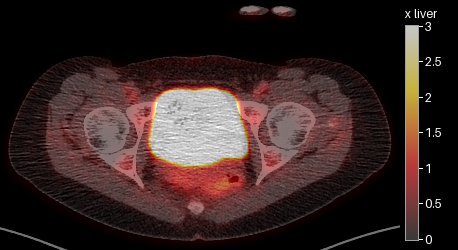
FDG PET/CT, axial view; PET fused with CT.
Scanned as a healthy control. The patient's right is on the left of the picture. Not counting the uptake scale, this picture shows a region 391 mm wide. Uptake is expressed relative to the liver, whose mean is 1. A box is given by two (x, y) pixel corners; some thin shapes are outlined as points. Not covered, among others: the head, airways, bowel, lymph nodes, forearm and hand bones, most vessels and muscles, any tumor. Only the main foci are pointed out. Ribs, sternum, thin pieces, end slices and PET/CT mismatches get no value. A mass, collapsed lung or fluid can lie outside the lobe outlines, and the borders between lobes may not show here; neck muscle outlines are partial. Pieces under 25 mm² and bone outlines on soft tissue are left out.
The slice passes through the pelvis.
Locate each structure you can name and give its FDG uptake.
[{"structure": "bladder", "location": "(184, 89)-(232, 126) and (210, 130)-(235, 142)", "uptake": "peak above the display maximum of 3 x liver"}, {"structure": "left femoral artery", "location": "(259, 81)-(266, 89)"}, {"structure": "right femoral artery", "location": "(126, 83)-(132, 88)"}, {"structure": "left femoral vein", "location": "(253, 86)-(260, 95)"}, {"structure": "right femoral vein", "location": "(132, 87)-(140, 94)"}, {"structure": "left gluteus maximus", "location": "outline (333, 143) (343, 143) (346, 147) (337, 168) (243, 216) (229, 220) (216, 217) (215, 209) (221, 201) (260, 186)", "uptake": "about 0.2 x liver"}, {"structure": "right gluteus maximus", "location": "outline (53, 143) (93, 166) (108, 170) (119, 180) (171, 201) (177, 207) (178, 219) (174, 222) (158, 219) (62, 174) (50, 157)", "uptake": "about 0.3 x liver"}, {"structure": "left gluteus medius", "location": "(327, 138)-(335, 145)"}, {"structure": "right gluteus medius", "location": "(49, 100)-(72, 151)", "uptake": "about 0.3 x liver"}, {"structure": "right gluteus minimus", "location": "(65, 120)-(81, 145)"}, {"structure": "left iliopsoas muscle", "location": "(267, 80)-(297, 100)", "uptake": "about 0.2 x liver"}, {"structure": "right iliopsoas muscle", "location": "(102, 81)-(128, 102)", "uptake": "about 0.3 x liver"}, {"structure": "left pelvic bone around the acetabulum", "location": "outline (238, 101) (265, 104) (268, 111) (258, 124) (263, 140) (267, 144) (292, 146) (297, 150) (291, 159) (267, 172) (258, 182) (262, 169) (261, 152) (250, 124) (239, 112)", "uptake": "about 0.6 x liver"}, {"structure": "right pelvic bone around the acetabulum", "location": "outline (149, 101) (155, 101) (155, 110) (143, 126) (135, 150) (135, 172) (140, 180) (136, 182) (99, 155) (102, 150) (127, 146) (135, 129) (126, 114) (127, 107)", "uptake": "about 0.6 x liver"}, {"structure": "coccyx or lowest sacrum", "location": "(190, 203)-(201, 214)"}, {"structure": "left femur", "location": "(266, 102)-(319, 148) and (327, 120)-(334, 127)", "uptake": "about 0.2 x liver"}, {"structure": "right femur", "location": "(82, 106)-(129, 153)", "uptake": "about 0.2 x liver"}]
On PET there is increased uptake at (149, 88)-(247, 165), in or next to the bladder (peak above the display maximum of 3 x liver). The bladder's area of uptake on PET is larger than its outline on the CT.